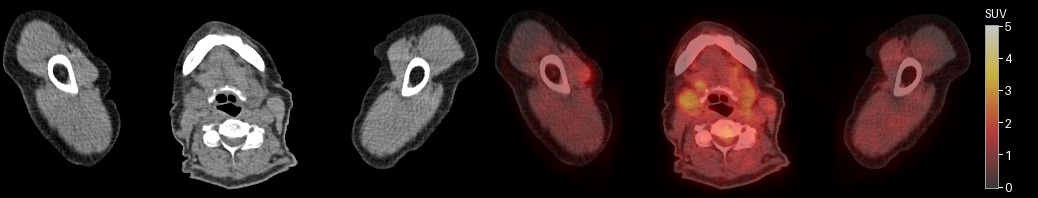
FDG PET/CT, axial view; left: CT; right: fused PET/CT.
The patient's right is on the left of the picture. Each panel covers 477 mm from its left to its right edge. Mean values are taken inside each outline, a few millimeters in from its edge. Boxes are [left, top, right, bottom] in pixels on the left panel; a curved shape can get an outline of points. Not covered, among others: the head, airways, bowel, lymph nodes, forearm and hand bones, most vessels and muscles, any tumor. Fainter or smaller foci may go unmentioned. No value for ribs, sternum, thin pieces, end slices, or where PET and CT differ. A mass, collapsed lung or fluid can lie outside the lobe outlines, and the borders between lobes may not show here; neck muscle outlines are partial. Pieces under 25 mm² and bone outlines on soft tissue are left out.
Level of the middle cervical spine.
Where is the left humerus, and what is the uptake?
At [402, 56, 429, 95]; mean SUV 0.8.
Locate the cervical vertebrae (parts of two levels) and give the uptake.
At [220, 119, 263, 149] and [203, 124, 213, 130] and [206, 131, 217, 137] and [251, 133, 257, 137] and [203, 134, 217, 146] and [224, 145, 234, 153]; mean SUV 2.2.
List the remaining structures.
Right humerus: [48, 53, 77, 93]; mean SUV 0.9